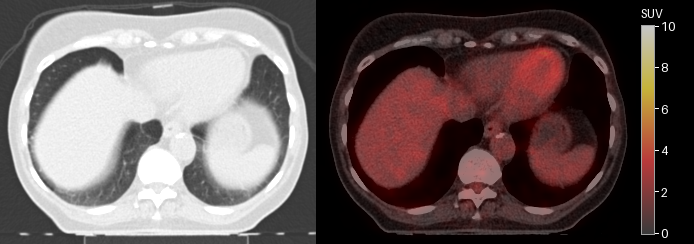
PET/CT with FDG, axial slice (lung window); CT on the left, PET fused with CT on the right.
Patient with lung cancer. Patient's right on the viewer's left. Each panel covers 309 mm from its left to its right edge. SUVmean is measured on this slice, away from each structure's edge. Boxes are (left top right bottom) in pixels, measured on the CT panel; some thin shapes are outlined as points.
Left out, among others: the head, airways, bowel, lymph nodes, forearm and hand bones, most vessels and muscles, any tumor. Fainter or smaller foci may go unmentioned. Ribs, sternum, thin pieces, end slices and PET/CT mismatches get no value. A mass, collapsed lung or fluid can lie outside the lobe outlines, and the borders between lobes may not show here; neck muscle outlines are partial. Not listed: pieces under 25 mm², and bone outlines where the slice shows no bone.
Lower chest and upper abdomen.
[{"structure": "liver", "location": "(36 68 135 186)", "uptake": "SUVmean 2.2"}, {"structure": "left lower lobe", "location": "outline 261,54 280,70 289,105 287,146 280,169 263,189 241,203 229,206 205,203 188,190 182,176 184,168 195,158 196,144 191,128 199,122 215,121 207,141 206,156 209,169 222,184 251,187 258,184 275,164 278,133 268,114 251,104 233,110 239,94 250,83 253,61", "uptake": "SUVmean 0.4, well below the liver"}, {"structure": "right lower lobe", "location": "outline 97,48 106,48 117,54 123,62 123,73 118,75 106,64 88,66 79,70 55,94 32,136 32,152 38,170 59,187 80,188 104,172 127,122 144,124 155,119 160,122 161,135 157,143 148,146 141,154 134,178 117,200 100,206 82,206 62,200 34,169 28,150 28,121 31,97 42,71 65,54", "uptake": "SUVmean 0.5, well below the liver"}, {"structure": "spleen", "location": "(211 145 274 183)", "uptake": "SUVmean 1.9, similar to the liver"}, {"structure": "stomach", "location": "(215 116 249 150)", "uptake": "SUVmean 1.1, below the liver"}, {"structure": "myocardium", "location": "(182 47 247 118)", "uptake": "SUVmean 2.1, similar to the liver"}, {"structure": "left ventricle", "location": "(207 53 241 92)", "uptake": "SUVmean 2.8, above the liver"}, {"structure": "right ventricle", "location": "(147 50 215 98)", "uptake": "SUVmean 1.6, below the liver"}, {"structure": "aorta", "location": "(170 134 195 160)", "uptake": "SUVmean 1.6, below the liver"}, {"structure": "inferior vena cava", "location": "(125 104 154 121)", "uptake": "SUVmean 1.5, below the liver"}, {"structure": "left deep back muscles", "location": "(162 201 210 221)", "uptake": "SUVmean 0.7"}, {"structure": "right deep back muscles", "location": "(113 202 152 220)", "uptake": "SUVmean 0.7"}, {"structure": "sternum", "location": "(146 41 155 46)"}, {"structure": "vertebrae (parts of two levels)", "location": "(139 150 180 184) and (138 188 175 206) and (153 211 158 218)", "uptake": "SUVmean 1.3"}, {"structure": "right ribs", "location": "(74 42 84 46) and (38 56 53 72) and (25 90 32 106) and (22 125 26 144) and (31 168 49 192) and (90 205 115 213)"}, {"structure": "left ribs", "location": "(244 37 258 46) and (275 57 286 73) and (287 94 294 110) and (290 127 294 147) and (265 173 281 192) and (205 207 230 213)"}]